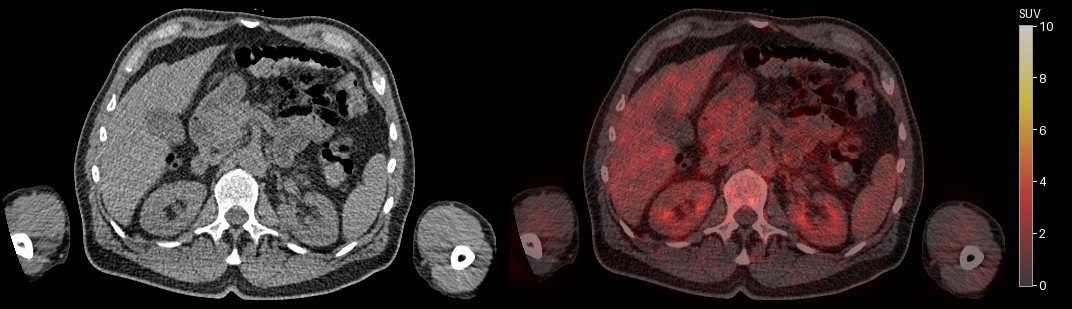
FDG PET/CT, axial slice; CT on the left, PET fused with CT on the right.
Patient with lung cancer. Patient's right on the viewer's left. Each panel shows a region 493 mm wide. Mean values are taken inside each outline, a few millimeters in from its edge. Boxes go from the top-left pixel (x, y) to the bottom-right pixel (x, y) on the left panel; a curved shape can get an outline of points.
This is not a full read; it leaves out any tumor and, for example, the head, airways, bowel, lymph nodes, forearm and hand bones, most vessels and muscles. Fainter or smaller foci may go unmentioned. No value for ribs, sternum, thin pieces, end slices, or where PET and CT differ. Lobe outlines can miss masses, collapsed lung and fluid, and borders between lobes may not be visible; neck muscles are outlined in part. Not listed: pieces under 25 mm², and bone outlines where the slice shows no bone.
Abdomen.
[{"structure": "gallbladder", "location": "(146, 109) to (183, 142)", "uptake": "mean SUV 0.9"}, {"structure": "left kidney", "location": "(278, 193) to (337, 245)", "uptake": "mean SUV 2.3"}, {"structure": "right kidney", "location": "(140, 181) to (207, 236)", "uptake": "mean SUV 2.3"}, {"structure": "liver", "location": "outline (212, 46) (223, 46) (203, 73) (187, 106) (179, 112) (162, 108) (146, 112) (146, 128) (166, 141) (168, 151) (159, 177) (143, 192) (130, 222) (123, 225) (107, 211) (101, 191) (101, 158) (112, 115) (127, 90) (152, 67) (161, 63) (168, 66)", "uptake": "mean SUV 1.9"}, {"structure": "pancreas", "location": "(211, 103) to (263, 148) and (275, 137) to (283, 149) and (297, 175) to (303, 180)", "uptake": "mean SUV 1.9"}, {"structure": "spleen", "location": "(343, 153) to (385, 239)", "uptake": "mean SUV 1.5"}, {"structure": "stomach with its contents", "location": "(195, 73) to (245, 120)", "uptake": "mean SUV 1.8"}, {"structure": "aorta", "location": "(237, 144) to (263, 171)", "uptake": "mean SUV 1.6"}, {"structure": "IVC", "location": "(209, 153) to (222, 165)"}, {"structure": "portal or splenic vein", "location": "(257, 115) to (271, 131)"}, {"structure": "left paraspinal muscles", "location": "(243, 238) to (317, 283)", "uptake": "mean SUV 0.6"}, {"structure": "right paraspinal muscles", "location": "(147, 240) to (227, 279)", "uptake": "mean SUV 0.7"}, {"structure": "left psoas muscle", "location": "(260, 193) to (273, 219)"}, {"structure": "right psoas muscle", "location": "(201, 198) to (213, 220)"}, {"structure": "left humerus", "location": "(451, 245) to (473, 269)", "uptake": "mean SUV 0.3"}, {"structure": "right humerus", "location": "(11, 233) to (32, 258)", "uptake": "mean SUV 0.7"}, {"structure": "vertebrae (parts of two levels)", "location": "outline (237, 169) (256, 181) (254, 219) (277, 234) (263, 232) (255, 242) (251, 232) (243, 226) (249, 219) (248, 210) (240, 205) (229, 206) (223, 212) (228, 226) (216, 239) (208, 231) (195, 232) (217, 220) (220, 209) (215, 186) (224, 173) and (228, 250) to (239, 263)", "uptake": "mean SUV 2.4"}, {"structure": "right ribs", "location": "(107, 95) to (114, 109) and (100, 127) to (105, 139) and (92, 166) to (97, 180) and (111, 220) to (123, 236) and (157, 243) to (179, 246)"}, {"structure": "left ribs", "location": "(374, 80) to (384, 92) and (391, 123) to (396, 139) and (388, 158) to (394, 171) and (385, 197) to (393, 211) and (337, 243) to (356, 254) and (289, 244) to (308, 253)"}]
On PET there is increased uptake at (154, 212) to (160, 217), in or next to the right kidney (SUV up to 4.6 here).